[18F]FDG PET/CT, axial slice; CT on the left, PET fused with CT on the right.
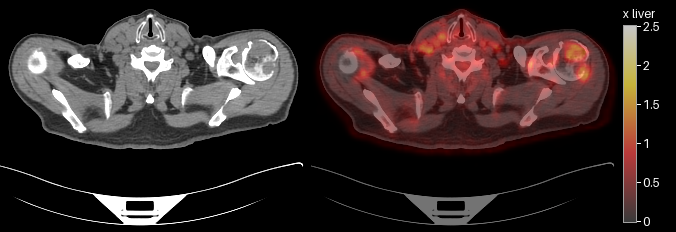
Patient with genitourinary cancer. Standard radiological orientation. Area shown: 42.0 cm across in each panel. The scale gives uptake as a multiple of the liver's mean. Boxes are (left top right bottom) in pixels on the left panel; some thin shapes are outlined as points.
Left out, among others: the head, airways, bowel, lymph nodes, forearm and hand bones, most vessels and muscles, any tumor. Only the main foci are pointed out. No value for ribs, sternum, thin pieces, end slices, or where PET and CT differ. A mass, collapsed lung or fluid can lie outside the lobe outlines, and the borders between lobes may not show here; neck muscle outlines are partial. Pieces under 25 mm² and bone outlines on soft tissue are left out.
The slice passes through the middle of the neck.
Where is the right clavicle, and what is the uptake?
At (67 54 89 67); about 0.3 x liver.
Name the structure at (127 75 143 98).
Right paraspinal muscles (part), about 0.4 x liver.
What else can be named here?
Right scapula: outline 54,89 64,96 69,107 83,125 83,130 75,128 65,117 62,105 52,93; about 0.4 x liver
Left scapula: (216 46 254 84) and outline 233,87 239,89 239,94 229,100 228,104 223,107 224,118 218,124 211,125 209,123 210,119 220,109 221,104 225,103; about 0.6 x liver
Right humerus: (27 48 50 75); about 0.1 x liver
Left humerus: (242 40 277 80); about 0.7 x liver
Left clavicle: (203 46 214 66); about 0.2 x liver
Cervical vertebrae (parts of three levels): (144 46 159 52) and outline 142,52 152,58 157,57 161,52 165,61 172,59 170,67 159,71 153,81 148,80 145,72 132,64 131,54 140,59 and (147 95 153 102); about 0.7 x liver
Left paraspinal muscles (part): (156 74 171 99); about 0.4 x liver